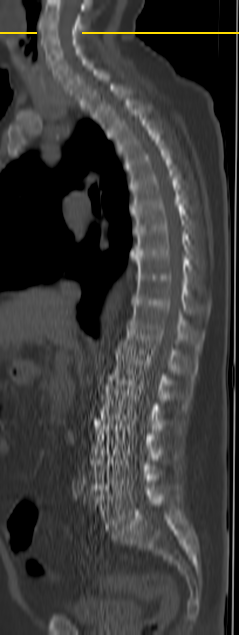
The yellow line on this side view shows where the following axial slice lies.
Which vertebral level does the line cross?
The line runs through the body of C3.
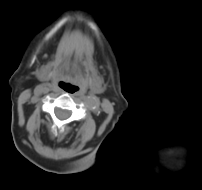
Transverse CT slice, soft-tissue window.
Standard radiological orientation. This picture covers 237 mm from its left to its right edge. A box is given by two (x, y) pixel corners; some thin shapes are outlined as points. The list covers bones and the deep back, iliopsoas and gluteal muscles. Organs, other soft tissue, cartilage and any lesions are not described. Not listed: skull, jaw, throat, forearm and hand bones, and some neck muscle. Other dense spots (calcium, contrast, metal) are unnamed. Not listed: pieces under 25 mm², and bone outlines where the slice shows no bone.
Structures:
C3: (42, 94)-(84, 126)